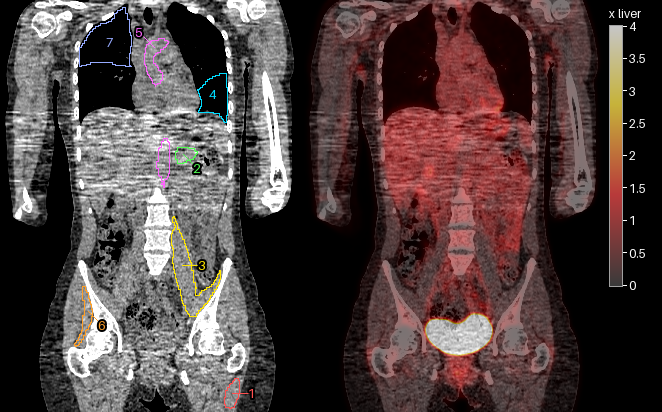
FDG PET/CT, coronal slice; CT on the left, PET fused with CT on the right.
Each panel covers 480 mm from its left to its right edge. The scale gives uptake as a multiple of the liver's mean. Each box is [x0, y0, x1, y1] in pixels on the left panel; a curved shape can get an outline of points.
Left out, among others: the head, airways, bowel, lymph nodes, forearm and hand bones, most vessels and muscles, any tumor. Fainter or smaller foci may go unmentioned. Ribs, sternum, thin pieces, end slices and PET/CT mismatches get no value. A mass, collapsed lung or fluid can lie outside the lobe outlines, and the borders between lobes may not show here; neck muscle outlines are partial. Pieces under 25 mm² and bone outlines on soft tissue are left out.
The plane lies in the middle of the trunk.
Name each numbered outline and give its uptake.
1: left gluteus maximus, mean uptake 0.2 times the liver's
2: pancreas, mean uptake 0.9 times the liver's
3: left iliopsoas, mean uptake 0.3 times the liver's
4: left lower lobe, mean uptake 0.2 times the liver's
5: aorta, mean uptake 0.8 times the liver's
6: right gluteus minimus, mean uptake 0.3 times the liver's
7: right upper lobe, mean uptake 0.2 times the liver's
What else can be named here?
Urinary bladder: [163, 340, 174, 345]
Liver: [82, 108, 160, 217]; mean uptake on this slice 1.0 times the whole liver's mean
Right lower lobe: [79, 89, 132, 122]; mean uptake 0.3 times the liver's
Right middle lobe: [78, 63, 134, 96]; mean uptake 0.2 times the liver's
Left upper lobe: [168, 6, 226, 88]; mean uptake 0.2 times the liver's
Spleen: [213, 120, 226, 153]; mean uptake 0.8 times the liver's
Stomach: [172, 114, 212, 147]; mean uptake 1.0 times the liver's
Myocardium: outline 182,78 187,79 198,92 198,105 195,110 192,110 187,115 169,115 166,112 167,101 174,111 184,111 191,107 194,102 194,95 191,89 180,80
Left atrium: [155, 72, 179, 100]; mean uptake 0.9 times the liver's
Right atrium: [131, 75, 156, 110]; mean uptake 0.9 times the liver's
Left ventricle: [169, 81, 193, 110]; mean uptake 1.1 times the liver's
Left iliac artery: [172, 271, 175, 279]
Right iliac artery: [129, 276, 140, 297]
Left iliac vein: [164, 264, 171, 278] and [183, 306, 185, 313]
Right iliac vein: [137, 262, 146, 278] and [125, 298, 130, 305]
Pulmonary artery: [154, 45, 179, 62]; mean uptake 0.8 times the liver's
Right gluteus maximus: [75, 381, 89, 407]; mean uptake 0.2 times the liver's
Left gluteus medius: [224, 267, 245, 339]; mean uptake 0.2 times the liver's
Right gluteus medius: [64, 270, 83, 346]; mean uptake 0.2 times the liver's
Left gluteus minimus: [216, 290, 231, 341]; mean uptake 0.3 times the liver's
Right iliopsoas: outline 140,216 143,217 141,228 144,238 141,252 142,260 136,270 130,292 121,306 118,316 113,316 94,292 89,281 89,273 98,286 110,293 112,291 117,267 122,254 130,248 133,229 137,218; mean uptake 0.3 times the liver's
Left ilium and acetabulum: outline 225,258 228,258 231,263 219,290 215,306 214,320 218,325 217,330 206,330 203,333 197,333 193,339 193,354 190,355 189,337 192,324 217,289 222,276; mean uptake 0.5 times the liver's
Left inferior pubic (ischiopubic) ramus: [180, 371, 188, 385]
Left acetabulum and ischium: [199, 350, 203, 354]
Right ilium and acetabulum: outline 80,260 85,264 86,276 94,294 116,321 120,337 120,352 117,351 117,345 112,336 102,330 91,329 94,312 89,290 78,266; mean uptake 0.5 times the liver's
Right inferior pubic (ischiopubic) ramus: [126, 368, 132, 380]
Right clavicle: [67, 1, 84, 8] and [49, 0, 61, 5]; mean uptake 0.4 times the liver's
Left femur: [198, 328, 224, 355] and [227, 343, 244, 371]; mean uptake 0.2 times the liver's
Right femur: [67, 328, 112, 377]; mean uptake 0.2 times the liver's
Left humerus: [262, 70, 286, 198] and [247, 0, 265, 20]; mean uptake 0.2 times the liver's
Right humerus: [31, 10, 55, 37] and [22, 188, 31, 212]; mean uptake 0.2 times the liver's
Left scapula: [227, 0, 249, 21]; mean uptake 0.4 times the liver's
Right scapula: [55, 10, 70, 33] and [35, 1, 50, 9]; mean uptake 0.3 times the liver's
Vertebrae (parts of five levels): [145, 0, 151, 2] and [148, 183, 165, 201] and [145, 205, 170, 225] and [143, 230, 170, 250] and [144, 254, 169, 273]; mean uptake 0.8 times the liver's
Right ribs: [101, 12, 112, 20] and [86, 23, 91, 30] and [75, 41, 79, 49] and [73, 59, 77, 66] and [73, 73, 76, 83] and [74, 89, 77, 100] and [74, 107, 77, 118] and [77, 125, 80, 137] and [77, 147, 79, 159] and [79, 179, 83, 188]
Left ribs: [187, 7, 196, 12] and [207, 15, 213, 21] and [222, 31, 226, 39] and [225, 47, 229, 55] and [227, 63, 231, 72] and [227, 82, 231, 91] and [229, 101, 232, 112] and [227, 120, 231, 131] and [227, 141, 231, 151] and [229, 169, 231, 178] and [223, 204, 226, 209]
On PET there is increased uptake at [120, 314, 187, 355], in or next to the urinary bladder (peak above 4 times the liver's mean, the top of the scale). The bladder's uptake reaches beyond its CT outline.